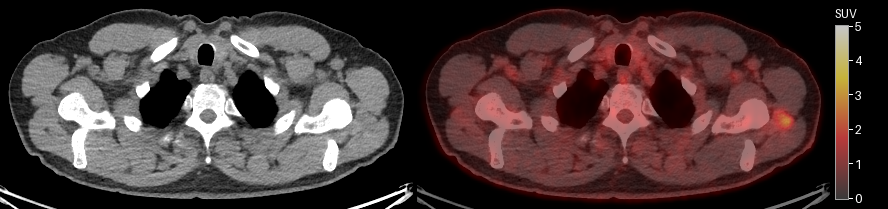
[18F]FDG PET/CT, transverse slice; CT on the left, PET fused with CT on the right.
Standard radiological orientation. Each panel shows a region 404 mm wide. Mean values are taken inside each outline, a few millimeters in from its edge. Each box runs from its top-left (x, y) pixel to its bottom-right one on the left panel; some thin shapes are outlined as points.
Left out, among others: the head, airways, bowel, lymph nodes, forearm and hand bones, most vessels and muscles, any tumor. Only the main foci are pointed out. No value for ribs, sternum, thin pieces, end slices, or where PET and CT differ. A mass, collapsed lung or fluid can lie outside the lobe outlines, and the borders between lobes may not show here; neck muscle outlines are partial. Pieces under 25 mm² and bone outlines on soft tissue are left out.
Lower neck and top of the chest.
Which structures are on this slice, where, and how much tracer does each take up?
[{"structure": "left upper lobe", "location": "(235, 73) to (276, 126)", "uptake": "SUVmean 0.3"}, {"structure": "right upper lobe", "location": "(141, 71) to (186, 126)", "uptake": "SUVmean 0.4"}, {"structure": "left thyroid lobe", "location": "(207, 37) to (228, 67)"}, {"structure": "right thyroid lobe", "location": "(186, 36) to (206, 63)"}, {"structure": "left deep back muscles", "location": "(212, 130) to (240, 162)", "uptake": "SUVmean 0.8"}, {"structure": "right deep back muscles", "location": "(171, 129) to (201, 162)", "uptake": "SUVmean 0.8"}, {"structure": "left clavicle", "location": "(232, 36) to (258, 57)"}, {"structure": "right clavicle", "location": "(151, 39) to (175, 62)"}, {"structure": "left scapula", "location": "(295, 99) to (351, 170)", "uptake": "SUVmean 1.1"}, {"structure": "right scapula", "location": "(58, 93) to (116, 167)", "uptake": "SUVmean 1.0"}, {"structure": "vertebrae (parts of two levels)", "location": "(196, 85) to (207, 93) and (185, 93) to (234, 143)", "uptake": "SUVmean 1.1"}, {"structure": "right ribs", "location": "(137, 81) to (148, 97) and (125, 118) to (141, 130)"}, {"structure": "left ribs", "location": "(265, 79) to (277, 95) and (226, 100) to (238, 114) and (275, 114) to (292, 133)"}]
There is a focus of increased uptake at the level of the lower neck or upper chest, 16 cm left of the midline (peak SUV 2.8 in this picture), at (366, 118) to (371, 123).